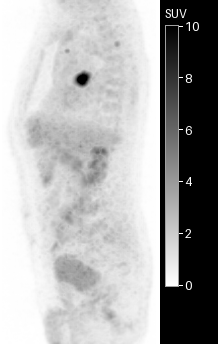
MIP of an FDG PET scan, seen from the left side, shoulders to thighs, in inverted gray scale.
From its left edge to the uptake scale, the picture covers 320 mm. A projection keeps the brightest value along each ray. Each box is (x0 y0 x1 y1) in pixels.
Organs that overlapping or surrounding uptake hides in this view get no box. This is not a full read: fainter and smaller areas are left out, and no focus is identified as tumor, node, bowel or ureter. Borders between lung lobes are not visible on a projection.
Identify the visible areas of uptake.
Liver, (20 117 121 171), projected value about SUV 2.7. Urinary bladder, (53 257 104 296), peak SUV 4.5 in this picture. Kidney region, (78 143 110 195), peak SUV 6.0 in this picture.
There is a focus of increased uptake at the level of the chest (peak above SUV 10, the top of the scale), at (72 70 92 88). There is a focus of increased uptake at the level of the chest (peak SUV 4.0 in this picture), at (114 41 120 47).